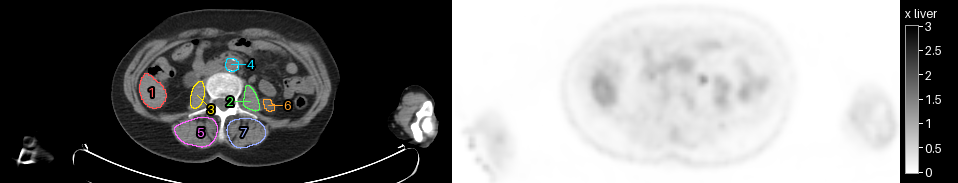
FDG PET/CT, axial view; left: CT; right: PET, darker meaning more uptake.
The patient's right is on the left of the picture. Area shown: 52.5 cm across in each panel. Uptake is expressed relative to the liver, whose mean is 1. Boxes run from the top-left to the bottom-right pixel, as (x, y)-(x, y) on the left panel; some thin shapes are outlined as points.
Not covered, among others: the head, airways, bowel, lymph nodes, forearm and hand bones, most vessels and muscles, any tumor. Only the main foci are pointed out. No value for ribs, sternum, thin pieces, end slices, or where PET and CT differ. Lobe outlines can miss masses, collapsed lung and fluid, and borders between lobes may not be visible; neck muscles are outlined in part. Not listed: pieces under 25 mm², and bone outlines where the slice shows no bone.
Abdominal level.
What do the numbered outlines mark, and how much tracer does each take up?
1: liver, mean uptake on this slice 0.9 times the whole liver's mean
2: left psoas, mean uptake 0.2 times the liver's
3: right psoas, mean uptake 0.3 times the liver's
4: aorta
5: right deep back muscles, mean uptake 0.3 times the liver's
6: left kidney
7: left deep back muscles, mean uptake 0.3 times the liver's
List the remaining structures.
Inferior vena cava: (212, 66)-(221, 71)
Left humerus: (411, 101)-(431, 138); mean uptake 0.2 times the liver's
Vertebra: (207, 74)-(241, 101) and outline (210, 104) (222, 112) (236, 104) (240, 109) (255, 117) (246, 113) (227, 115) (224, 118) (220, 135) (221, 118) (219, 115) (206, 111) (189, 116)